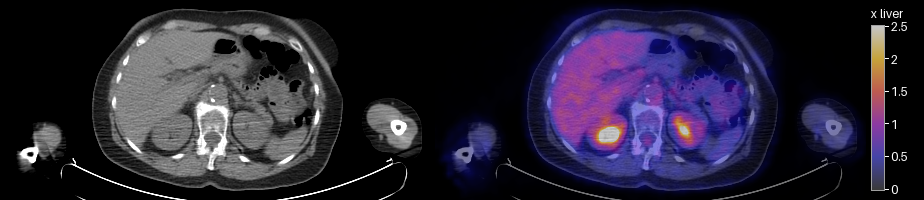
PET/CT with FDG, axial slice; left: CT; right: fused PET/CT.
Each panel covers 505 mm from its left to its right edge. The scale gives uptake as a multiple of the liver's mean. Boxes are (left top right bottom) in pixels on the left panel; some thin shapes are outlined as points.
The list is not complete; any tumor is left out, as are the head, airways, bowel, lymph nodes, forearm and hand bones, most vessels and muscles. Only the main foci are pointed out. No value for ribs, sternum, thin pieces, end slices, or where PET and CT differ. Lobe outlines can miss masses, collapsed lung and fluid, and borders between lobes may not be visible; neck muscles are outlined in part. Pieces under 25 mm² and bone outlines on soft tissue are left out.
The slice passes through the abdomen.
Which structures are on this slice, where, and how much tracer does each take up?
Left adrenal gland at (233 94 246 106). Left kidney, (233 110 271 149), mean uptake 1.4 times the liver's. The right kidney is at (152 114 191 149), above 2.5 times the liver's mean, the top of the scale. The liver is at (118 31 230 144), here 1.0 times the whole liver's mean. Pancreas at (199 64 242 81) and (251 102 272 122). The spleen is at (265 127 306 159), mean uptake 0.5 times the liver's. Stomach (206 37 251 70): mean uptake 0.5 times the liver's. The aorta is at (208 84 227 102), mean uptake 0.8 times the liver's. Inferior vena cava at (188 84 201 97). Portal and splenic vein at (182 76 194 81). Left deep back muscles (217 154 263 178): mean uptake 0.4 times the liver's. The right deep back muscles are at (158 154 205 174), mean uptake 0.4 times the liver's. Left humerus at (391 120 406 135). The right humerus is at (21 147 37 161). Vertebrae (parts of two levels) (197 106 227 155) and (208 148 220 169) and (202 149 208 153): mean uptake 0.6 times the liver's. Right ribs at (137 40 142 45) and (123 56 127 64) and (117 73 120 81) and (112 97 115 107) and (127 139 140 152) and (172 154 182 158). Left ribs at (291 41 301 49) and (308 63 313 72) and (315 85 318 93) and (315 110 319 123) and (280 155 293 163) and (240 156 248 161).
On PET there is increased uptake at (244 124 253 135), in or next to the left kidney (peak above 2.5 times the liver's mean, the top of the scale). On PET there is increased uptake at (163 126 185 142), in or next to the right kidney (peak above 2.5 times the liver's mean, the top of the scale).